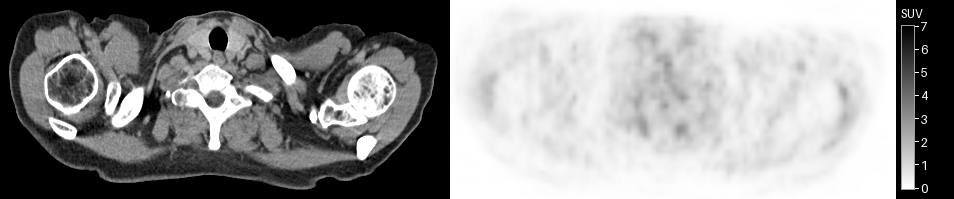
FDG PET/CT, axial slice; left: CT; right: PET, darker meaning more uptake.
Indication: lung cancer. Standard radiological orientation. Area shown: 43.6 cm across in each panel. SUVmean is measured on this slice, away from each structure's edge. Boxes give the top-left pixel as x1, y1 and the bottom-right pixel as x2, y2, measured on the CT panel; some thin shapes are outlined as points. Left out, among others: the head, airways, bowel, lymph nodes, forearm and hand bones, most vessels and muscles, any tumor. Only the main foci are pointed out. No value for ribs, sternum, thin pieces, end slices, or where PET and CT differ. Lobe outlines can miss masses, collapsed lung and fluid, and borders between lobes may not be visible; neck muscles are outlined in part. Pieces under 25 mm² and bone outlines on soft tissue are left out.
Lower neck.
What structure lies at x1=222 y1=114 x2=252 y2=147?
Left deep back muscles (part), SUVmean 1.9.
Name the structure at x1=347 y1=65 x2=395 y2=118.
Left humerus, SUVmean 0.5.
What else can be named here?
Right clavicle: x1=110 y1=87 x2=143 y2=127; SUVmean 0.7
Right scapula: x1=104 y1=83 x2=119 y2=120 and x1=49 y1=117 x2=75 y2=139; SUVmean 0.7
Vertebrae (parts of two levels): x1=193 y1=65 x2=232 y2=90 and outline 226,86 232,86 239,96 250,97 252,104 239,107 219,123 219,147 211,149 208,117 198,104 174,104 173,93 176,90 195,91 209,108 216,110 225,102 223,91; SUVmean 1.9
Right thyroid lobe: x1=189 y1=28 x2=210 y2=58; SUVmean 1.8
Left rib: x1=246 y1=86 x2=270 y2=99
Left clavicle: x1=271 y1=55 x2=294 y2=85; SUVmean 0.5
Left scapula: x1=310 y1=100 x2=368 y2=126 and x1=357 y1=136 x2=376 y2=159; SUVmean 0.6
Right humerus: x1=44 y1=54 x2=98 y2=114; SUVmean 0.5
Right deep back muscles (part): x1=176 y1=110 x2=205 y2=139; SUVmean 1.9
Left thyroid lobe: x1=226 y1=29 x2=245 y2=59; SUVmean 1.8